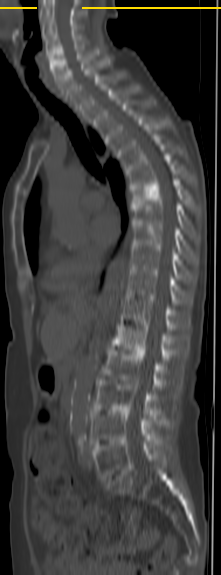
The yellow line on this side view shows where the following axial slice lies.
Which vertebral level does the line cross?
The line crosses the C2 vertebral body.
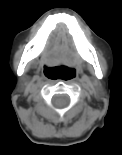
Axial CT, soft-tissue window.
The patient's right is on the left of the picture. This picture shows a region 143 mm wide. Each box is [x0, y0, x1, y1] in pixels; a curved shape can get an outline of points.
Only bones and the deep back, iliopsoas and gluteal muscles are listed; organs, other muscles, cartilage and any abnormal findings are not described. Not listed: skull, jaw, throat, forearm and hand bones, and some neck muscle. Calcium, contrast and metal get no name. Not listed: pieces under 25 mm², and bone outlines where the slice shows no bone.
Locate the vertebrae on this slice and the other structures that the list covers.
C2 vertebra: [41, 82, 79, 109]